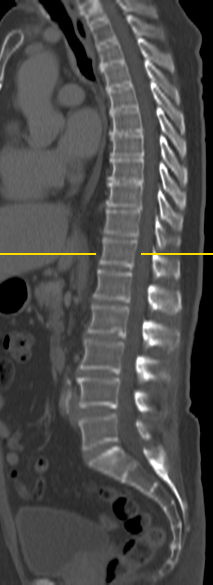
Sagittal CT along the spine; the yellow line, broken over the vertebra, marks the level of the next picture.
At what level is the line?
The slice is at T12.
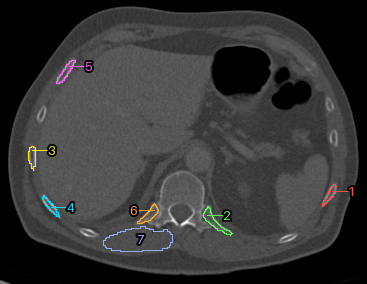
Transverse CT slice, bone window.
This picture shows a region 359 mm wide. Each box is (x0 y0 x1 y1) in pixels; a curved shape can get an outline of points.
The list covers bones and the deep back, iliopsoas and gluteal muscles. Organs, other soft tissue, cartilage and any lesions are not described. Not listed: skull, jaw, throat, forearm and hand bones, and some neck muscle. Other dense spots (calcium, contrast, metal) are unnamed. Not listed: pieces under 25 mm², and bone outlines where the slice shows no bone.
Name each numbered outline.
1: left rib
2: left rib
3: right rib
4: right rib
5: right rib
6: right rib
7: right paraspinal muscles
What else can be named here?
T12: (151 171 209 231)
Left paraspinal muscles: (182 232 261 259)
Right ribs: (37 106 45 122) and (80 229 98 236)
Left ribs: (327 98 333 111) and (330 131 336 145) and (277 234 296 242)